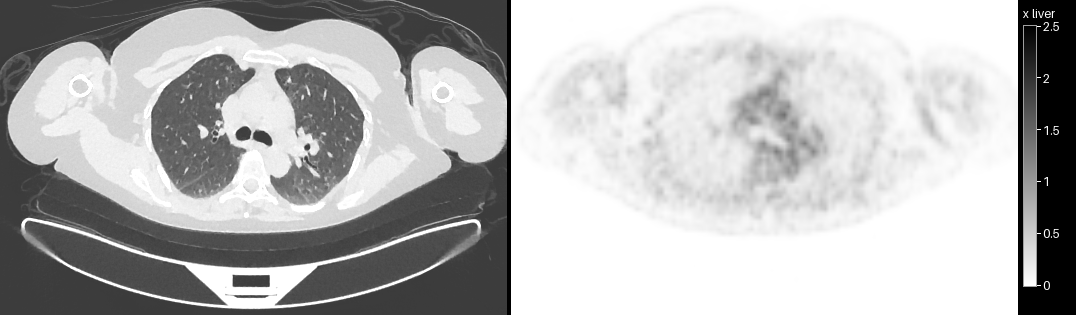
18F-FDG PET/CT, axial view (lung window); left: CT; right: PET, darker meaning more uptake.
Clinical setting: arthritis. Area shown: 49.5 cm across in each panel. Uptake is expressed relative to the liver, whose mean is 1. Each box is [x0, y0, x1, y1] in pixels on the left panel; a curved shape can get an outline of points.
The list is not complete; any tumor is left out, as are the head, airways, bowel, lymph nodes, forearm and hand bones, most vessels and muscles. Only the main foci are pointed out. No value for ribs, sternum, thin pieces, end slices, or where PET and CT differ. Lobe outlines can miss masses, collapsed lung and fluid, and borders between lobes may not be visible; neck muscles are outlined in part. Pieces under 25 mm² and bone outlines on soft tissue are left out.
Thoracic level.
On this slice:
Lower lobe of the left lung: [271, 177, 315, 205]
Lower lobe of the right lung: outline 240,147 246,151 239,158 232,179 220,191 204,199 194,199 176,188 226,160; about 0.3 x liver
Upper lobe of the left lung: [276, 63, 364, 202]; about 0.2 x liver
Upper lobe of the right lung: [151, 54, 255, 186]; about 0.2 x liver
Aorta: [242, 84, 269, 114] and [265, 150, 290, 176]; about 1.0 x liver
Pulmonary artery: [261, 96, 297, 154]; about 0.9 x liver
Left paraspinal muscles: [252, 201, 280, 215]; about 0.3 x liver
Right paraspinal muscles: [216, 199, 243, 214]; about 0.3 x liver
Left humerus: [432, 81, 453, 102]; about 0.1 x liver
Right humerus: [68, 74, 92, 96]; about 0.1 x liver
Left scapula: [339, 193, 358, 208]
Right scapula: outline 135,169 140,170 141,174 146,178 155,197 166,201 169,206 162,205 153,199 136,183 133,179 133,170
Sternum: [244, 49, 286, 64]
Vertebra: [224, 152, 275, 203]; about 0.6 x liver
Right ribs: [195, 47, 218, 61] and [158, 79, 171, 92] and [144, 105, 151, 117] and [146, 130, 151, 149] and [156, 165, 171, 191]
Left ribs: [309, 58, 329, 72] and [347, 85, 357, 97] and [364, 110, 371, 121] and [364, 128, 368, 144] and [349, 155, 360, 178] and [288, 202, 325, 211]